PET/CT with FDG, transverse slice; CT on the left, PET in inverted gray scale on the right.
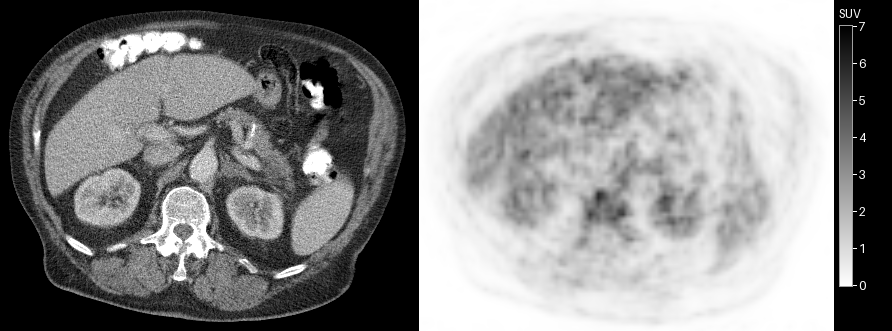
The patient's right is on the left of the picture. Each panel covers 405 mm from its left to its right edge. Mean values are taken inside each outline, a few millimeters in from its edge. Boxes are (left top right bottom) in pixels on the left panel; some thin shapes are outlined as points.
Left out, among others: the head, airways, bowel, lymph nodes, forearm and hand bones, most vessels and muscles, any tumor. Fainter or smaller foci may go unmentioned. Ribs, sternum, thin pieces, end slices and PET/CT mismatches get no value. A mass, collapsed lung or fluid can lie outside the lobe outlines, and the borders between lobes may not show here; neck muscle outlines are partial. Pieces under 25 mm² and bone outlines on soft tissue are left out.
Abdomen.
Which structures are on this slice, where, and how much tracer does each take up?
On this slice:
- Left adrenal gland: (223 162 251 180); SUVmean 3.1, similar to the liver
- Left kidney: (226 187 283 238); SUVmean 3.0, similar to the liver
- Right kidney: (75 170 140 226); SUVmean 2.7, similar to the liver
- Liver: (44 54 256 196); SUVmean 2.9
- Pancreas: outline 229,107 233,110 239,108 260,122 269,134 272,147 285,157 291,168 291,189 264,180 266,176 260,169 260,157 249,149 248,141 240,143 240,137 245,141 249,131 218,118 218,114; SUVmean 1.8, below the liver
- Spleen: (290 179 354 255); SUVmean 2.1, below the liver
- Stomach: (253 73 282 107); SUVmean 1.9, below the liver
- Aorta: (189 151 217 181); SUVmean 2.8, similar to the liver
- Inferior vena cava: (144 144 179 164); SUVmean 1.9, below the liver
- Portal and splenic vein: (143 127 169 141) and (235 151 259 170) and (233 127 240 140) and (243 142 249 147); SUVmean 1.7, below the liver
- Left deep back muscles: (189 253 259 306); SUVmean 1.0
- Right deep back muscles: (96 248 171 292); SUVmean 1.2
- Right psoas: (149 211 156 224)
- Vertebrae (parts of two levels): (141 187 222 258) and (166 242 177 255) and outline 192,244 197,245 197,255 190,252 185,256 185,263 183,264 185,278 175,280 173,273 180,264 180,254 185,253 187,247 191,247; SUVmean 2.3 away from the foci
- Right ribs: (33 131 39 149) and (67 236 92 255) and (107 244 126 250)
- Left ribs: (240 259 256 272) and (273 265 303 278)
Increased uptake in or close to the left kidney lies at (240 195 252 210) and (250 219 255 223); brightest of these: peak SUV 5.1 in this picture.
There is a focus of increased uptake in the spine (peak SUV 5.9 in this picture), at (176 191 188 208). A focus of increased uptake lies in the spine, at (189 206 206 221); peak SUV 5.3 in this picture. There is a focus of increased uptake in the spine (peak SUV 5.3 in this picture), at (168 209 179 219). A focus of increased uptake lies in the spine, at (186 205 194 213); peak SUV 4.3 in this picture.